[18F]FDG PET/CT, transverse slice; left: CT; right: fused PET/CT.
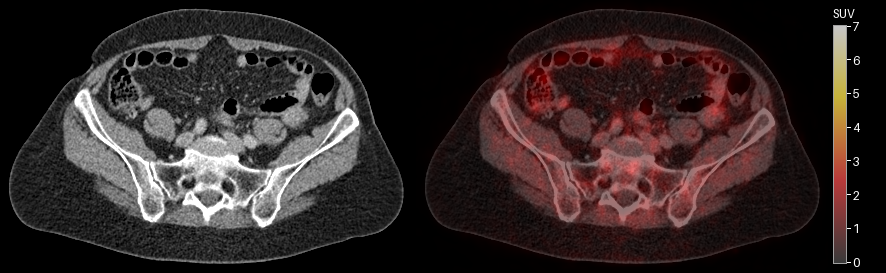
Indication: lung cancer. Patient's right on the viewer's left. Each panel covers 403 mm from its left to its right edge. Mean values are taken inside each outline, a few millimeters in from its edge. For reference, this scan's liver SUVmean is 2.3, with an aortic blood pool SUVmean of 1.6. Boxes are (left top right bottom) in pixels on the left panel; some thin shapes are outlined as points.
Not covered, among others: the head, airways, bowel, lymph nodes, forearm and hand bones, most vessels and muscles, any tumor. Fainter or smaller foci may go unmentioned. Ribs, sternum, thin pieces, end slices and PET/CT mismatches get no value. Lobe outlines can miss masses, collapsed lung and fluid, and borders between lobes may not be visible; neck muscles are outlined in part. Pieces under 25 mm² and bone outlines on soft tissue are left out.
Pelvis.
On this slice:
- Left iliac artery: (244 135 257 147)
- Right iliac artery: (193 119 206 134)
- Left iliac vein: (222 131 246 154)
- Right iliac vein: (175 131 192 147)
- Left deep back muscles: (215 210 246 227); SUVmean 1.2
- Right deep back muscles: (167 205 201 226); SUVmean 1.0
- Left gluteus maximus: (282 196 314 217); SUVmean 0.7
- Right gluteus maximus: (93 182 135 214); SUVmean 0.6
- Left gluteus medius: outline 352,133 357,136 357,150 349,169 301,197 287,200 285,191 296,176; SUVmean 0.9
- Right gluteus medius: (64 121 135 192); SUVmean 0.9
- Left iliacus: outline 333,116 334,124 318,146 292,160 276,163 276,158 296,138 308,135; SUVmean 0.8
- Left psoas: (253 119 284 143); SUVmean 0.8
- Right iliacus: outline 96,107 103,108 119,124 137,131 151,154 138,154 111,137 102,126; SUVmean 0.9
- Right psoas: (145 110 175 138); SUVmean 0.7
- Left ilium: outline 345,107 354,111 357,126 301,165 281,191 280,207 271,223 259,226 252,215 253,199 267,186 273,171 282,165 294,164 315,150 329,135; SUVmean 1.1
- Right ilium: outline 82,88 89,91 98,120 109,137 130,153 151,162 152,180 163,193 163,214 157,220 145,220 130,168 117,150 91,130 76,106 75,99; SUVmean 1.0
- Sacrum: (150 148 271 221); SUVmean 1.2